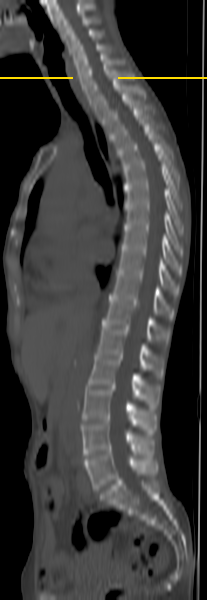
The yellow line on this side view shows where the following axial slice lies.
The line crosses the C7 vertebral body.
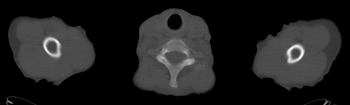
Axial CT, bone window.
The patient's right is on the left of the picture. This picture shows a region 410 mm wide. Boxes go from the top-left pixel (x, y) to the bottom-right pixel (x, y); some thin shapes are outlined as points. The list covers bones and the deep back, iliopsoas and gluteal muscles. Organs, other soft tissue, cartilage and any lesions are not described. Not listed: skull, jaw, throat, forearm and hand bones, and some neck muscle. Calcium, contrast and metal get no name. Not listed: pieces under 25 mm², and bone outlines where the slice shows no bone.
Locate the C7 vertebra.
Outline (171, 40) (180, 40) (188, 48) (201, 54) (199, 57) (194, 56) (193, 63) (178, 71) (175, 77) (176, 86) (169, 83) (171, 73) (168, 68) (155, 54) (148, 52).
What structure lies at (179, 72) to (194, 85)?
Left deep back muscles (part).
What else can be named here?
Right deep back muscles (part): (150, 65) to (167, 82)
Left humerus: (286, 43) to (305, 63)
Right humerus: (42, 35) to (60, 57)